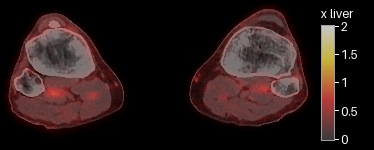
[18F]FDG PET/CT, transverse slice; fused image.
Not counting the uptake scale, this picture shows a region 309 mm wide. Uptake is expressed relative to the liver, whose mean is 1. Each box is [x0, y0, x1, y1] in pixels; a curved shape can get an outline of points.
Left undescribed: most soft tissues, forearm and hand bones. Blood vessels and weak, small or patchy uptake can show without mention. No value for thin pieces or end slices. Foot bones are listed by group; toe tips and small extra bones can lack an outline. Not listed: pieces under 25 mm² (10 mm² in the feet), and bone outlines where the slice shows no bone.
At or near the knees.
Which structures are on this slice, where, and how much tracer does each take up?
Structures:
Left fibula: [271, 75, 299, 97]; mean uptake 0.1 times the liver's
Right fibula: [14, 70, 43, 97]; mean uptake 0.1 times the liver's
Left tibia: [222, 27, 296, 78]; mean uptake 0.1 times the liver's
Right tibia: [25, 21, 93, 78]; mean uptake 0.1 times the liver's